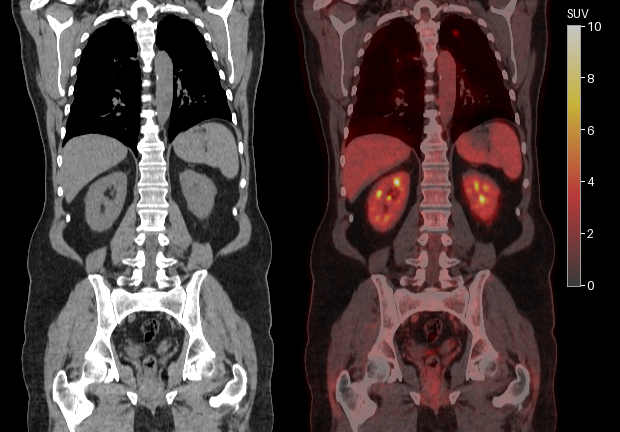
FDG PET/CT, coronal reformat; CT on the left, PET fused with CT on the right.
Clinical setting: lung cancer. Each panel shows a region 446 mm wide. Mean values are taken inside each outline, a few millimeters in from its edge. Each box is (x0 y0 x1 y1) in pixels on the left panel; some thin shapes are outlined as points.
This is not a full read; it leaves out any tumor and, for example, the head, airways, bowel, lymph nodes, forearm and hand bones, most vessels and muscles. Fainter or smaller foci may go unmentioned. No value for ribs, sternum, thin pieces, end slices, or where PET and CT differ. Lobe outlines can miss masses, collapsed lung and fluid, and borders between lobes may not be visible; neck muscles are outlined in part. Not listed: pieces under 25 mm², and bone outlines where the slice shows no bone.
The plane lies in the back part of the trunk.
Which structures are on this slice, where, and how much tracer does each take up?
Anatomy and uptake:
Left kidney: (179 170 216 219); SUVmean 3.4
Right kidney: (85 171 126 232); SUVmean 3.5
Liver: (60 133 126 202); SUVmean 2.5
Left lower lobe: (157 44 230 141); SUVmean 0.7
Right lower lobe: (63 66 139 153); SUVmean 0.9
Left upper lobe: outline 167,16 176,16 194,24 211,54 211,60 219,78 214,76 214,73 209,71 197,58 187,55 184,51 156,43 157,24; SUVmean 0.6
Right upper lobe: (73 19 137 100); SUVmean 0.7
Spleen: (173 122 238 177); SUVmean 2.5
Aorta: (153 51 172 127); SUVmean 1.9
Left deep back muscles: (151 0 155 1)
Right deep back muscles: (120 0 131 4)
Left gluteus maximus: (244 331 253 372); SUVmean 0.8
Right gluteus maximus: (47 341 54 359)
Left gluteus medius: (201 278 244 365); SUVmean 0.6
Right gluteus medius: (51 278 92 372); SUVmean 0.7
Left gluteus minimus: outline 206,327 224,350 225,359 220,358 210,344 206,333; SUVmean 0.8
Right gluteus minimus: outline 92,320 94,320 95,324 92,340 77,365 71,368 70,364 75,353 84,342 86,331; SUVmean 0.9
Left psoas: (168 199 188 247); SUVmean 0.4
Right psoas: (111 199 135 258); SUVmean 0.5
Left ilium and acetabulum: (181 269 214 380); SUVmean 1.2
Left inferior pubic (ischiopubic) ramus and ischium: (166 390 175 403); SUVmean 1.0
Right ilium and acetabulum: (85 275 117 382); SUVmean 1.1
Right inferior pubic (ischiopubic) ramus: (127 392 136 403)
Sacrum: (111 287 185 323); SUVmean 1.2
Right clavicle: (59 0 73 2)
Left femur: (209 364 245 408) and (196 357 214 377); SUVmean 0.5
Right femur: (53 359 106 431); SUVmean 0.6
Left scapula: outline 226,0 233,0 229,10 229,13 227,14 226,17 227,34 229,40 229,53 232,63 232,81 230,81 231,65 228,58 228,40 226,34 225,24 220,16 216,15 215,13 211,13 208,9 221,9; SUVmean 0.7
Right scapula: outline 48,16 54,17 60,23 71,19 69,25 61,31 58,38 59,85 63,91 62,95 59,92 58,85 57,38 49,25 and (31 0 47 9); SUVmean 0.8
Vertebrae (parts of 16 levels): (131 0 152 9) and (147 5 161 18) and (127 10 136 18) and (136 21 141 23) and (143 21 149 23) and (136 24 153 41) and (139 40 153 55) and (141 54 152 69) and (145 70 149 71) and (145 110 150 113) and (142 114 155 128) and (138 129 161 146) and (138 147 164 163) and (137 168 166 184) and (137 189 167 205) and (137 210 166 230) and (135 233 144 244) and (158 233 167 244) and (122 252 144 267) and (156 252 175 267) and (117 269 141 284) and (156 269 179 286); SUVmean 1.6
Right ribs: outline 113,10 122,10 124,13 123,15 110,16 109,18 106,18 105,20 93,25 98,17 102,14 106,14 107,12 112,12 and (132 24 134 30) and (81 33 87 41) and (74 49 80 57) and (71 66 75 76) and (68 87 72 95) and (64 105 69 114) and (60 128 64 139) and (57 156 60 165) and (57 187 61 195) and (66 215 68 221)
Left ribs: (161 3 186 13) and (195 19 202 27) and (153 21 156 29) and (205 33 210 41) and (212 52 217 60) and (219 72 224 79) and (226 91 231 100) and (231 114 235 125) and (239 143 242 153) and (241 180 244 186) and (233 208 236 214)
On PET there is increased uptake at (183 189 187 193), (190 180 205 207) and (199 184 205 191), in or next to the left kidney (brightest of these: peak SUV 9.5 in this picture). On PET there is increased uptake at (92 189 99 198), (100 215 106 223) and (109 177 119 190), in or next to the right kidney (highest among them: peak above SUV 10, the top of the scale).
There is a focus of increased uptake in the left lung field, in or next to the left upper lobe (peak SUV 3.8 in this picture), at (170 31 173 34).